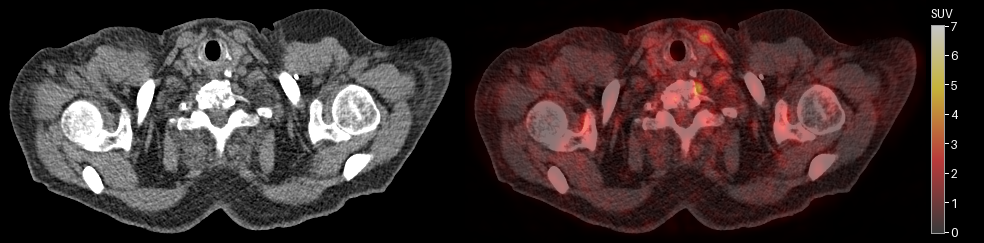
PET/CT with FDG, transverse slice; left: CT; right: fused PET/CT.
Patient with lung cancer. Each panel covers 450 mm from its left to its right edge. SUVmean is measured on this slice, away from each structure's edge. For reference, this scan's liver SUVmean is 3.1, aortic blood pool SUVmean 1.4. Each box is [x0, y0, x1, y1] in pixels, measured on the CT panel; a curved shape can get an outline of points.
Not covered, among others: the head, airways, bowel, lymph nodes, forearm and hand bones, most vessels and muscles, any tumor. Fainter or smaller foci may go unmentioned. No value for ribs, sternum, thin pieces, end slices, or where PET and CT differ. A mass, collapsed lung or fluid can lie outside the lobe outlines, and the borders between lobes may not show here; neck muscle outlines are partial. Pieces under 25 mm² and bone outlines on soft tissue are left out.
The slice passes through the thoracic inlet.
Anatomy and uptake:
- Left lobe of the thyroid: [232, 46, 240, 67]
- Right lobe of the thyroid: [187, 54, 198, 71]
- Left paraspinal muscles: [227, 129, 253, 167]; mean SUV 0.8
- Right paraspinal muscles: [182, 129, 212, 167]; mean SUV 0.9
- Left clavicle: [279, 71, 299, 105]; mean SUV 1.5
- Right clavicle: [138, 79, 154, 122]; mean SUV 1.1
- Left humerus: [332, 85, 379, 135]; mean SUV 0.9
- Right humerus: [62, 101, 103, 145]; mean SUV 0.6
- Left scapula: [309, 101, 352, 142] and [343, 154, 372, 179]; mean SUV 1.5
- Right scapula: [81, 111, 131, 151] and [82, 166, 103, 192]; mean SUV 1.4
- Vertebrae (parts of three levels): [202, 80, 229, 90] and [196, 86, 246, 108] and [179, 102, 192, 110] and outline 239,109 257,115 258,122 255,125 234,125 224,139 221,151 218,140 206,124 178,127 181,117 190,119 191,115 197,117 199,112 203,112 214,128 221,129 228,124 231,114; mean SUV 2.1
- Left rib: [257, 107, 271, 116]